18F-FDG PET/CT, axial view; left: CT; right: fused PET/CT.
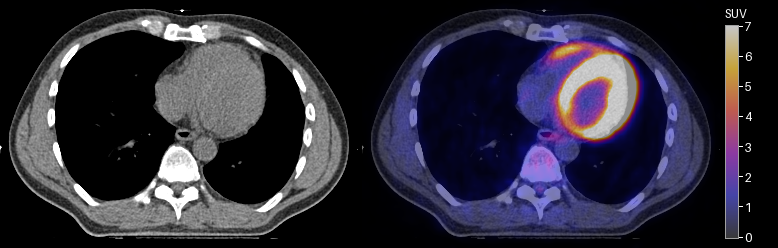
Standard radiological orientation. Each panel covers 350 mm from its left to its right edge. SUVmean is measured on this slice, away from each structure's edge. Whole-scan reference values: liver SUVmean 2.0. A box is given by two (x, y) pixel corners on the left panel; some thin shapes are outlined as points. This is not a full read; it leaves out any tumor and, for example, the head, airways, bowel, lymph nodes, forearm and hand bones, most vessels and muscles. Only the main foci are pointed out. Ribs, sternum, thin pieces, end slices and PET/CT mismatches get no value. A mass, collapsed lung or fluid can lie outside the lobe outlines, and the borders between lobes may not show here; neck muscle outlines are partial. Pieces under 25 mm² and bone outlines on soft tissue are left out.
Chest.
| Structure | Location | Uptake |
|---|---|---|
| left lower lobe | (203, 104)-(304, 202) | SUVmean 0.5, well below the liver |
| right lower lobe | (56, 83)-(175, 199) | SUVmean 0.4, well below the liver |
| right middle lobe | (59, 32)-(182, 103) | SUVmean 0.3, well below the liver |
| left upper lobe | (262, 55)-(303, 112) | SUVmean 2.4, above the liver |
| myocardium | outline (247, 61) (256, 64) (266, 77) (266, 106) (250, 128) (227, 136) (222, 129) (246, 120) (256, 106) (259, 96) (256, 77) (249, 71) (240, 72) (229, 82) (208, 91) (202, 102) (200, 90) (223, 70) | above SUV 7, the top of the scale |
| left atrium | (197, 106)-(221, 129) | SUVmean 4.6, well above the liver |
| right atrium | (153, 70)-(199, 119) | SUVmean 1.3, below the liver |
| left ventricle | (203, 72)-(258, 128) | SUVmean 3.7, above the liver |
| right ventricle | (180, 43)-(249, 92) | SUVmean 3.5, above the liver |
| aorta | (193, 137)-(218, 162) | SUVmean 1.2, below the liver |
| left deep back muscles | (183, 203)-(238, 225) | SUVmean 0.8 |
| right deep back muscles | (123, 203)-(173, 222) | SUVmean 0.9 |
| sternum | (165, 24)-(197, 40) | - |
| vertebrae (parts of two levels) | (158, 148)-(199, 181) and (155, 186)-(170, 193) and (183, 188)-(196, 193) and outline (155, 191) (160, 194) (168, 194) (174, 199) (182, 199) (184, 195) (192, 194) (197, 194) (197, 198) (184, 202) (180, 208) (179, 216) (177, 216) (171, 203) (165, 199) (157, 198) | SUVmean 2.0 |
| right ribs | (60, 46)-(76, 66) and (50, 81)-(56, 96) and (48, 109)-(55, 126) and (54, 143)-(62, 166) and (133, 181)-(155, 202) and (76, 184)-(98, 205) | - |
| left ribs | (245, 36)-(264, 48) and (294, 70)-(304, 91) and (307, 104)-(313, 120) and (304, 129)-(310, 146) and (294, 158)-(304, 179) and (257, 193)-(279, 211) | - |